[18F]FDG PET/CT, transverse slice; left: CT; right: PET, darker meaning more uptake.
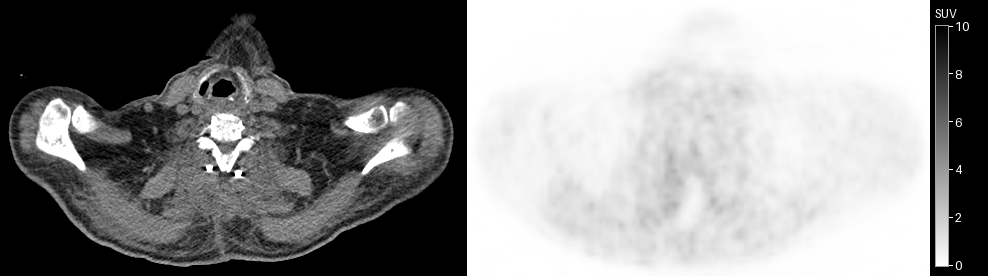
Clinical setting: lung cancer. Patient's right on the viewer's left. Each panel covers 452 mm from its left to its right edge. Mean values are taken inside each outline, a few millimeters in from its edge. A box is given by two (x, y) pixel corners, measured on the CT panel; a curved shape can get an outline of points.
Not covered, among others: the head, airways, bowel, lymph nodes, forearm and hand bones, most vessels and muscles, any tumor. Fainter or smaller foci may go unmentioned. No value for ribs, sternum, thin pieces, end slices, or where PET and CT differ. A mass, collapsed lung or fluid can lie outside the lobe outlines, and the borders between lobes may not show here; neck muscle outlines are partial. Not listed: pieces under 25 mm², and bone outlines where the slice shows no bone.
The slice passes through the lower neck.
| Structure | Location | Uptake |
|---|---|---|
| left deep back muscles (part) | (230, 157)-(265, 215) | SUVmean about 1.7 |
| right deep back muscles (part) | (181, 170)-(217, 216) | SUVmean about 2.1 outside the focus |
| left clavicle | (345, 108)-(386, 131) | SUVmean about 0.5 |
| right clavicle | (72, 107)-(98, 132) | - |
| left scapula | outline (398, 103) (408, 106) (415, 116) (415, 139) (403, 153) (362, 174) (391, 137) (390, 112) | SUVmean about 0.6 |
| right scapula | (39, 100)-(84, 170) | SUVmean about 0.5 |
| cervical vertebrae (parts of three levels) | (219, 113)-(236, 120) and (201, 116)-(243, 139) and (250, 135)-(258, 139) and outline (201, 136) (209, 138) (224, 155) (233, 152) (242, 140) (249, 138) (252, 145) (240, 149) (229, 171) (225, 172) (219, 166) (212, 148) (197, 145) | SUVmean about 1.3 |
A focus of increased uptake lies at the edge of the right deep back muscles, at (198, 152)-(214, 184); peak SUV 3.1 in this picture.